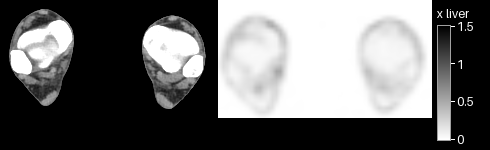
FDG PET/CT, axial view; left: CT; right: PET, darker meaning more uptake.
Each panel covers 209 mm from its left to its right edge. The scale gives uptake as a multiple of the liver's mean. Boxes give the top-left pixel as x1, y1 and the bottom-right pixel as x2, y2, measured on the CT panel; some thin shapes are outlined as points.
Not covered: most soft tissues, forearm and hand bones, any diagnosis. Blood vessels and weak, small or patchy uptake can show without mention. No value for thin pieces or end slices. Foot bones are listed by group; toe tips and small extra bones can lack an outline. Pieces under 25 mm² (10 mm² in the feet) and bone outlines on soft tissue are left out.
Ankle or foot level.
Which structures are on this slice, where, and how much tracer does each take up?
Structures:
- Left fibula: x1=182 y1=54 x2=202 y2=76; about 0.1 x liver
- Right fibula: x1=11 y1=49 x2=31 y2=73; about 0.1 x liver
- Left tibia: x1=144 y1=25 x2=198 y2=72; about 0.1 x liver
- Right tibia: x1=17 y1=20 x2=71 y2=53 and x1=32 y1=60 x2=52 y2=68; about 0.3 x liver
- Left tarsal bones: x1=175 y1=53 x2=180 y2=56
- Right tarsal bones: x1=26 y1=35 x2=60 y2=60